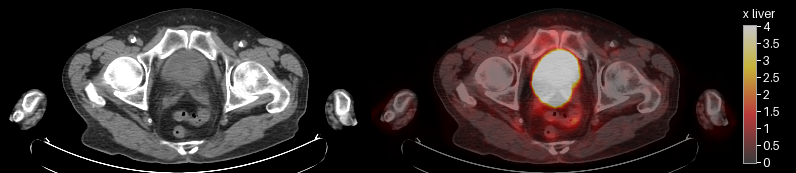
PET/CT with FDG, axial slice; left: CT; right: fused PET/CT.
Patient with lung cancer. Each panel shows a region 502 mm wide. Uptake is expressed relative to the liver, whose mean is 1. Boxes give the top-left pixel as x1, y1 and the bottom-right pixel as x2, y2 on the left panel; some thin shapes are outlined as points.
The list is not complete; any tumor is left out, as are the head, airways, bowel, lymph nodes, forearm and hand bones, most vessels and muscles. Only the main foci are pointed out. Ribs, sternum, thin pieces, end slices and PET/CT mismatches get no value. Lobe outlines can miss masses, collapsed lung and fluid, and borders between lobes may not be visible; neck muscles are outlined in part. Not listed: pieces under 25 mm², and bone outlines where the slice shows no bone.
Pelvis.
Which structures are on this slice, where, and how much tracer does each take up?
Structures:
Urinary bladder: x1=162 y1=49 x2=208 y2=82; peak over 4 x liver, where the scale ends
Left femoral artery: x1=239 y1=40 x2=246 y2=47
Right femoral artery: x1=129 y1=36 x2=134 y2=42
Left femoral vein: x1=233 y1=42 x2=238 y2=49
Right femoral vein: x1=136 y1=39 x2=142 y2=45
Left gluteus maximus: x1=204 y1=115 x2=282 y2=154; mean uptake 0.3 times the liver's
Right gluteus maximus: outline 90,109 103,110 129,121 157,141 166,150 167,155 164,157 152,155 118,142 93,117; mean uptake 0.3 times the liver's
Right gluteus medius: x1=72 y1=78 x2=91 y2=103
Left iliopsoas: x1=243 y1=47 x2=272 y2=69; mean uptake 0.3 times the liver's
Right iliopsoas: x1=102 y1=40 x2=128 y2=52; mean uptake 0.3 times the liver's
Left hip bone around the acetabulum: x1=224 y1=57 x2=256 y2=111; mean uptake 0.3 times the liver's
Left pubic bone: x1=189 y1=31 x2=216 y2=59; mean uptake 0.7 times the liver's
Right hip bone: outline 168,29 185,32 187,41 185,45 167,56 153,60 145,90 146,109 116,96 114,93 116,90 125,91 137,83 145,71 137,56 156,46; mean uptake 0.7 times the liver's
Sacrum: x1=161 y1=141 x2=203 y2=153
Left femur: x1=233 y1=61 x2=289 y2=112; mean uptake 0.2 times the liver's
Right femur: x1=103 y1=57 x2=142 y2=91 and x1=86 y1=83 x2=104 y2=105; mean uptake 0.3 times the liver's
On PET there is increased uptake at x1=160 y1=49 x2=209 y2=107, in or next to the urinary bladder (peak over 4 x liver, where the scale ends).